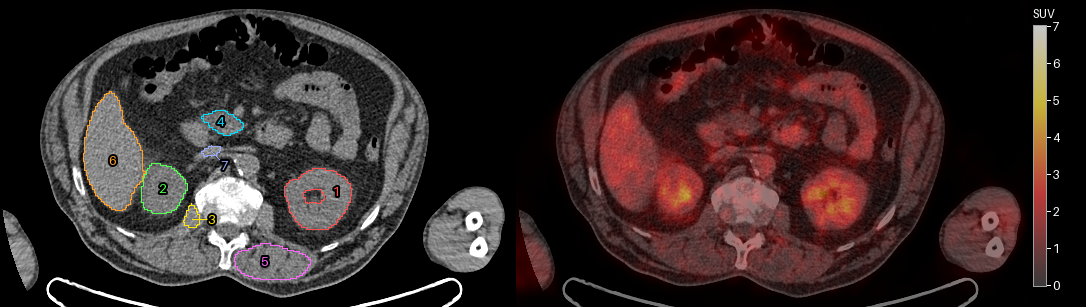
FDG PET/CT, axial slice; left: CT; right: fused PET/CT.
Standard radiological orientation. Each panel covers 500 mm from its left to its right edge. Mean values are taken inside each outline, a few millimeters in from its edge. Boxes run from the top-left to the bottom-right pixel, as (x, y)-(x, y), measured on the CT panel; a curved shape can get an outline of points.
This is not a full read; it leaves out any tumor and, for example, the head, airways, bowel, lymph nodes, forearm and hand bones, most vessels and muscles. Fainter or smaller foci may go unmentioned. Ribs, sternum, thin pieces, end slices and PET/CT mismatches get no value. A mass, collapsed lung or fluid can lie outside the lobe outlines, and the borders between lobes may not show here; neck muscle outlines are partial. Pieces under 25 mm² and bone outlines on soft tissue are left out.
Abdominal level.
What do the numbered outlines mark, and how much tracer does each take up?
1: left kidney, mean SUV 2.5, above the liver
2: right kidney, mean SUV 2.7, above the liver
3: right psoas muscle, mean SUV 0.8
4: pancreas, mean SUV 1.0, below the liver
5: left paraspinal muscles, mean SUV 0.8
6: liver, mean SUV 1.9
7: IVC
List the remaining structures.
Aorta: (235, 153)-(259, 176); mean SUV 1.8, similar to the liver
Right paraspinal muscles: (140, 239)-(217, 272); mean SUV 0.8
Left psoas muscle: (258, 203)-(271, 229); mean SUV 0.9
Vertebrae (parts of two levels): (207, 177)-(256, 205) and (208, 230)-(214, 239) and (240, 233)-(248, 242) and (212, 236)-(243, 269); mean SUV 1.0
Right ribs: (74, 166)-(83, 193) and (117, 228)-(133, 236)
Left ribs: (361, 205)-(379, 227) and (321, 242)-(337, 250)
Increased uptake in or close to the right kidney lies at (166, 192)-(173, 199); SUV up to 4.5 here.